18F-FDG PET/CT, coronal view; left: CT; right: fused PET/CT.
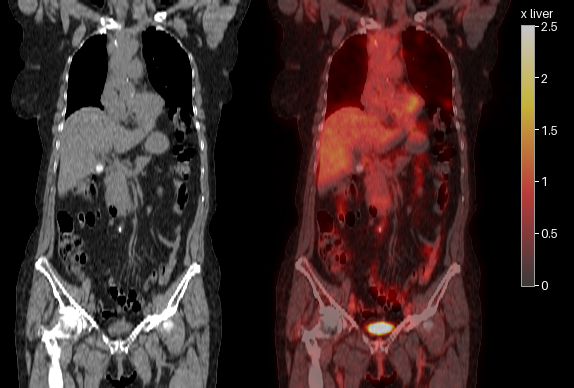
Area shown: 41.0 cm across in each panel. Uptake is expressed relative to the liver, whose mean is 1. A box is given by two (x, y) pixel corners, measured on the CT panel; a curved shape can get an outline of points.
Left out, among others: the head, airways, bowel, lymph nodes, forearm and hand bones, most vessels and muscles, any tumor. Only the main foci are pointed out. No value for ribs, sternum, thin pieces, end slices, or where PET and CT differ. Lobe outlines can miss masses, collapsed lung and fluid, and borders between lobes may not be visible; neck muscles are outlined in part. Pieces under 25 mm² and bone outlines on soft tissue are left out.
The plane lies in the middle of the trunk.
Anatomy and uptake:
Urinary bladder: (108, 322)-(131, 337); peak over 2.5 x liver, where the scale ends
Liver: (57, 106)-(147, 196); mean uptake on this slice 1.0 times the whole liver's mean
Right middle lobe: (66, 78)-(104, 115); mean uptake 0.4 times the liver's
Left upper lobe: (143, 28)-(192, 115); mean uptake 0.3 times the liver's
Right upper lobe: (69, 34)-(106, 83); mean uptake 0.3 times the liver's
Pancreas: (104, 166)-(126, 202) and (135, 156)-(150, 171); mean uptake 0.7 times the liver's
Stomach: (144, 131)-(169, 155); mean uptake 0.5 times the liver's
Right thyroid lobe: (124, 3)-(126, 12)
Myocardium: outline (143, 91) (154, 91) (163, 100) (161, 112) (149, 124) (138, 124) (137, 121) (133, 121) (130, 112) (131, 110) (140, 119) (147, 119) (148, 116) (155, 112) (157, 100) (150, 96) (149, 93) (143, 93)
Right atrium: (99, 84)-(126, 121); mean uptake 0.8 times the liver's
Left ventricle: (128, 94)-(156, 118); mean uptake 1.0 times the liver's
Aorta: (110, 41)-(138, 96) and (117, 222)-(123, 231); mean uptake 0.8 times the liver's
Left external iliac artery: (148, 304)-(151, 306)
Right iliac artery: (89, 294)-(93, 299)
Left external iliac or femoral vein: (143, 307)-(150, 315)
Right external iliac vein: (88, 300)-(94, 312)
Portal and splenic vein: outline (113, 160) (118, 160) (121, 166) (126, 166) (126, 168) (131, 169) (132, 172) (134, 171) (134, 169) (138, 169) (138, 171) (136, 172) (136, 174) (126, 174) (126, 172) (123, 171) (122, 168) (119, 168) (118, 165) (113, 165) and (97, 147)-(109, 152)
Pulmonary artery: (126, 63)-(142, 77); mean uptake 0.8 times the liver's
Left gluteus medius: (192, 282)-(205, 315); mean uptake 0.2 times the liver's
Right gluteus medius: (26, 278)-(44, 328); mean uptake 0.3 times the liver's
Left gluteus minimus: (182, 282)-(195, 321); mean uptake 0.3 times the liver's
Right gluteus minimus: (42, 275)-(54, 324); mean uptake 0.3 times the liver's
Left iliopsoas: outline (183, 272) (182, 281) (167, 300) (164, 309) (161, 309) (160, 312) (155, 312) (152, 309) (153, 297) (156, 297) (157, 294) (163, 294) (170, 285) (178, 281) and (162, 329)-(183, 353); mean uptake 0.3 times the liver's
Right iliopsoas: outline (56, 272) (57, 275) (63, 278) (64, 282) (74, 285) (75, 288) (81, 288) (83, 282) (88, 282) (85, 309) (81, 309) (67, 291) (64, 290) (56, 277) and (60, 344)-(70, 365); mean uptake 0.4 times the liver's
Left ilium, acetabulum and pubic bone: outline (192, 263) (196, 263) (199, 266) (199, 271) (196, 271) (195, 274) (188, 278) (175, 312) (165, 312) (158, 319) (156, 328) (149, 328) (148, 331) (138, 331) (136, 337) (128, 344) (127, 353) (121, 353) (121, 341) (126, 341) (143, 319) (146, 319) (147, 316) (161, 316) (165, 312) (171, 297) (180, 287); mean uptake 0.4 times the liver's
Right ilium and acetabulum: outline (40, 257) (44, 257) (54, 277) (57, 278) (63, 290) (74, 300) (79, 309) (84, 310) (93, 319) (96, 328) (84, 331) (83, 325) (80, 324) (77, 318) (72, 318) (71, 315) (64, 315) (63, 312) (59, 312) (61, 309) (59, 300) (53, 293) (49, 278) (43, 271) (39, 271) (36, 268) (37, 260); mean uptake 0.4 times the liver's
Right pubic bone: (102, 335)-(117, 353)
Left clavicle: (155, 13)-(165, 21)
Right clavicle: (101, 19)-(119, 30)
Left femur: (163, 319)-(172, 331)
Right femur: (42, 313)-(82, 387); mean uptake 0.2 times the liver's
Right ribs: (96, 28)-(105, 33) and (68, 56)-(71, 62) and (66, 75)-(68, 80) and (64, 94)-(66, 99) and (62, 110)-(65, 115) and (59, 122)-(62, 130) and (56, 141)-(58, 149) and (54, 163)-(55, 171)
Left ribs: (157, 28)-(165, 30) and (189, 53)-(191, 62) and (192, 69)-(194, 77) and (192, 88)-(194, 96) and (193, 106)-(196, 115) and (196, 122)-(199, 130) and (200, 141)-(203, 149) and (201, 169)-(203, 177)